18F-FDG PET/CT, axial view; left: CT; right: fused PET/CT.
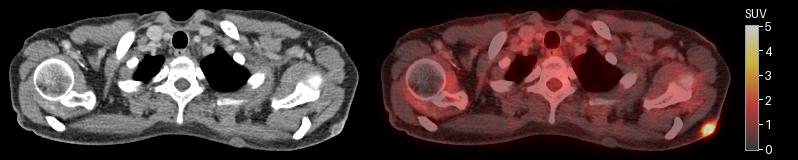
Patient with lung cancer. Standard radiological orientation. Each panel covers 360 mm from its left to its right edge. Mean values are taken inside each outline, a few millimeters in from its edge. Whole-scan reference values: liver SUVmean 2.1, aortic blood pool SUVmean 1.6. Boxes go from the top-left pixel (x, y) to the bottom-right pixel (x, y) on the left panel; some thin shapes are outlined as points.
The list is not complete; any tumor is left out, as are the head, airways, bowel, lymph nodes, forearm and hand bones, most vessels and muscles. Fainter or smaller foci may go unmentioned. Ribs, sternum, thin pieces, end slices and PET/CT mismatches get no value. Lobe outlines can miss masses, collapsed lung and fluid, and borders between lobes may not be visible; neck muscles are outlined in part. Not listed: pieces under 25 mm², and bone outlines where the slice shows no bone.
The slice passes through the thoracic inlet.
Anatomy and uptake:
Left upper lobe: (202, 49) to (247, 90); SUVmean 0.5, well below the liver
Right upper lobe: (134, 57) to (161, 79)
Left deep back muscles: (187, 99) to (212, 121); SUVmean 0.7
Right deep back muscles: (150, 94) to (176, 118); SUVmean 0.7
Left clavicle: (220, 21) to (238, 39)
Right clavicle: (117, 31) to (134, 58)
Left humerus: (302, 72) to (323, 88)
Right humerus: (34, 58) to (73, 104); SUVmean 0.5
Left scapula: (271, 81) to (320, 111) and (294, 117) to (310, 138); SUVmean 1.1
Right scapula: (59, 90) to (94, 108) and (46, 116) to (63, 130); SUVmean 1.1
Vertebrae (parts of two levels): (171, 57) to (192, 65) and outline (190, 66) (202, 90) (182, 106) (181, 121) (177, 121) (177, 100) (166, 91) (154, 91) (154, 88) (167, 81) (171, 69); SUVmean 1.4
Right ribs: (128, 59) to (138, 67) and (153, 68) to (167, 80) and (119, 80) to (139, 90)
Left ribs: (234, 54) to (244, 64) and (197, 70) to (203, 78) and (248, 74) to (262, 87) and (218, 100) to (238, 103)
A focus of increased uptake lies at the level of the chest, 15 cm left of the midline, at (329, 123) to (342, 134); peak above SUV 5, the top of the scale.